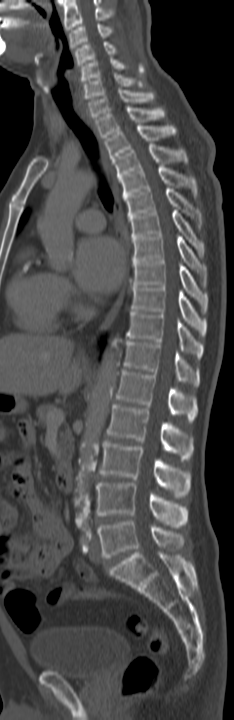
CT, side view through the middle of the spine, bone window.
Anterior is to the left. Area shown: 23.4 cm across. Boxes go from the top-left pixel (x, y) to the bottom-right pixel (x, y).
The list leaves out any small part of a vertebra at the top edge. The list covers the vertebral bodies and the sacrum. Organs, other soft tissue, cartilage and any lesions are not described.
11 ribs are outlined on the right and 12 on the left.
Levels are numbered from the top of the neck down, with 7 cervical, then 12 thoracic (whether or not they carry ribs), then lumbar. Counted this way, this spine has four lumbar vertebrae, the last being L4. Such a spine can be numbered in other ways too.
Vertebral levels from the top down:
C2: (63, 0) to (82, 29) (only partly shown)
C3: (69, 28) to (86, 45)
C4: (75, 46) to (94, 63)
C5: (81, 63) to (98, 78)
C6: (85, 81) to (102, 96)
C7: (90, 99) to (107, 115)
T1: (98, 116) to (116, 135)
T2: (106, 134) to (127, 155)
T3: (115, 154) to (138, 173)
T4: (122, 172) to (146, 194)
T5: (126, 192) to (154, 213)
T6: (131, 213) to (160, 236)
T7: (136, 237) to (163, 260)
T8: (136, 263) to (165, 284)
T9: (134, 288) to (164, 311)
T10: (129, 315) to (163, 338)
T11: (125, 342) to (160, 369)
T12: (119, 372) to (155, 404)
L1: (108, 405) to (147, 439)
L2: (102, 444) to (141, 476)
L3: (98, 483) to (135, 515)
L4: (98, 522) to (137, 556)
Sacrum and coccyx: (109, 552) to (202, 677)